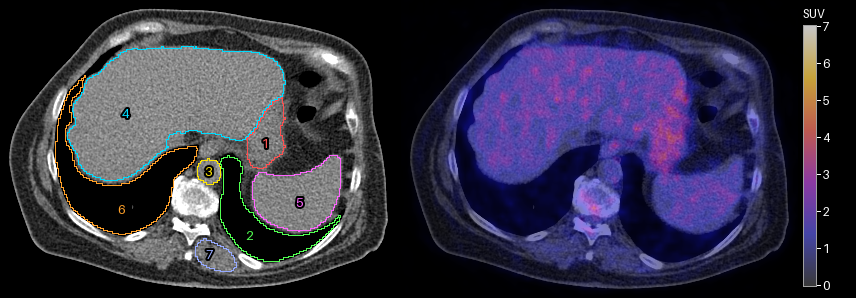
PET/CT with FDG, transverse slice; left: CT; right: fused PET/CT.
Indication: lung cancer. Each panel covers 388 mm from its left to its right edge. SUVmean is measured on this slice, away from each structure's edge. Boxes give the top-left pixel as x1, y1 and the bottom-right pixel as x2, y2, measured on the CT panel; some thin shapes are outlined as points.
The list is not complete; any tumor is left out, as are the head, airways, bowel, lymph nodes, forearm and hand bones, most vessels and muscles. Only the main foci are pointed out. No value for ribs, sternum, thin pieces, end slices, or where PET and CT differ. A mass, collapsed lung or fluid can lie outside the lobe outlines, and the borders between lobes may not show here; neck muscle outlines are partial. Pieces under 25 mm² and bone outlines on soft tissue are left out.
Lower chest and upper abdomen.
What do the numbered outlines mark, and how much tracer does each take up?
1: stomach, SUVmean about 2.9
2: left lower lobe, SUVmean about 0.5
3: aorta, SUVmean about 1.4
4: liver, SUVmean about 1.8
5: spleen, SUVmean about 1.7
6: right lower lobe, SUVmean about 0.6
7: left deep back muscles, SUVmean about 0.9
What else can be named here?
Right middle lobe: x1=89 y1=49 x2=116 y2=71
Inferior vena cava: x1=167 y1=132 x2=185 y2=147
Right deep back muscles: x1=130 y1=234 x2=183 y2=262; SUVmean about 0.8
Vertebrae (parts of two levels): x1=172 y1=177 x2=217 y2=217 and x1=187 y1=180 x2=197 y2=187 and outline 174,222 182,223 190,229 206,228 209,234 198,234 189,244 186,235 182,231 172,228 and x1=186 y1=251 x2=191 y2=259
Right ribs: x1=53 y1=92 x2=65 y2=119 and x1=47 y1=151 x2=56 y2=180 and x1=69 y1=211 x2=109 y2=239 and x1=127 y1=231 x2=146 y2=239
Left ribs: x1=346 y1=109 x2=357 y2=131 and x1=351 y1=169 x2=359 y2=191 and x1=301 y1=225 x2=340 y2=257 and x1=238 y1=254 x2=260 y2=268